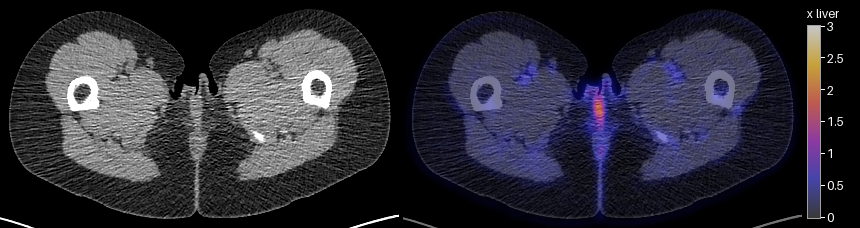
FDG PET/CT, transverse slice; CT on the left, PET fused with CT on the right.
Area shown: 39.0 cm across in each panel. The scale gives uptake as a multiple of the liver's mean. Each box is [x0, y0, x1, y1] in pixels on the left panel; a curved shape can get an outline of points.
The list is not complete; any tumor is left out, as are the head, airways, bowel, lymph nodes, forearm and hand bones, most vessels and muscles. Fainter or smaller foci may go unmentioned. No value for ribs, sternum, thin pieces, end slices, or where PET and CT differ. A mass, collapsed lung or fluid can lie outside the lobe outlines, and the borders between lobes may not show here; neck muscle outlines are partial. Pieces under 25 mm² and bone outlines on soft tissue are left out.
Pelvis.
[{"structure": "left gluteus maximus", "location": "[240, 119, 335, 179]", "uptake": "mean uptake 0.2 times the liver's"}, {"structure": "right gluteus maximus", "location": "[62, 122, 156, 179]", "uptake": "mean uptake 0.3 times the liver's"}, {"structure": "left ischium", "location": "[250, 130, 264, 142]"}, {"structure": "left femur", "location": "[301, 69, 331, 107]", "uptake": "mean uptake 0.3 times the liver's"}, {"structure": "right femur", "location": "[67, 75, 99, 110]", "uptake": "mean uptake 0.2 times the liver's"}]